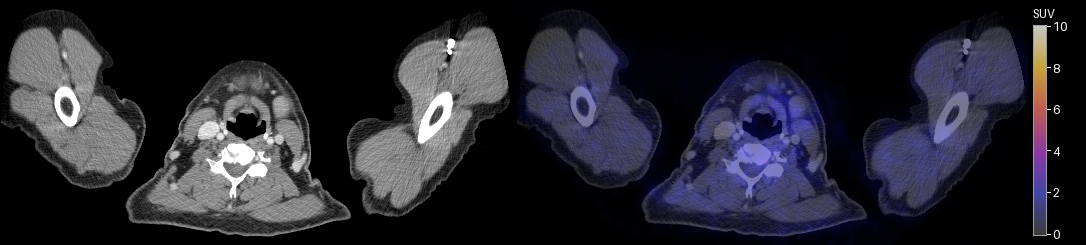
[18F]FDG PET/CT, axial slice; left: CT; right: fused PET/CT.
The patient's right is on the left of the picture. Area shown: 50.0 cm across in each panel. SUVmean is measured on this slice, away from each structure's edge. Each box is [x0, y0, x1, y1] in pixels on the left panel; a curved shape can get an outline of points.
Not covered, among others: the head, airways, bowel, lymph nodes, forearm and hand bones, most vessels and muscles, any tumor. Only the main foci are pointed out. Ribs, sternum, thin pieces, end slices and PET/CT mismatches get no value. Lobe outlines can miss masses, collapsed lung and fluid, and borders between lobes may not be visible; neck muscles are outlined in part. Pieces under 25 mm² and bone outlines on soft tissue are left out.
The slice passes through the middle of the neck.
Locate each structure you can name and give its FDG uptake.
The left deep back muscles (part) are at [241, 183, 262, 203], SUVmean about 1.0. The right deep back muscles (part) are at [197, 181, 222, 200], SUVmean about 1.0. Left humerus: [417, 123, 437, 144]. Right humerus [55, 87, 79, 127]: SUVmean about 0.9. Cervical vertebrae (parts of two levels) at [228, 144, 253, 157] and outline 224,147 234,162 224,160 222,166 232,178 240,177 255,164 263,164 265,167 259,174 244,177 234,189 234,196 229,194 231,181 220,172 212,172 211,164 206,160 219,161 and [258, 152, 270, 160] and [238, 153, 253, 163] and [260, 169, 267, 176].